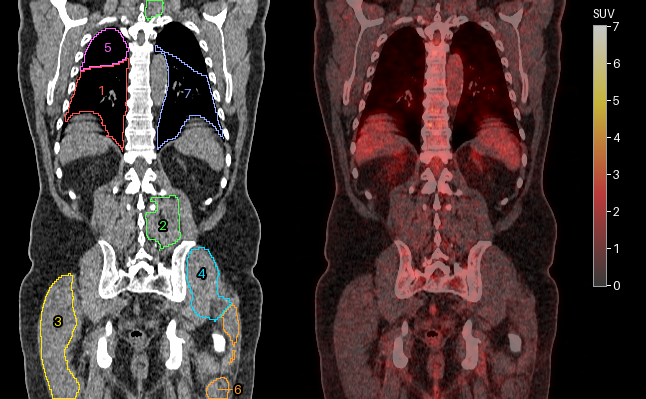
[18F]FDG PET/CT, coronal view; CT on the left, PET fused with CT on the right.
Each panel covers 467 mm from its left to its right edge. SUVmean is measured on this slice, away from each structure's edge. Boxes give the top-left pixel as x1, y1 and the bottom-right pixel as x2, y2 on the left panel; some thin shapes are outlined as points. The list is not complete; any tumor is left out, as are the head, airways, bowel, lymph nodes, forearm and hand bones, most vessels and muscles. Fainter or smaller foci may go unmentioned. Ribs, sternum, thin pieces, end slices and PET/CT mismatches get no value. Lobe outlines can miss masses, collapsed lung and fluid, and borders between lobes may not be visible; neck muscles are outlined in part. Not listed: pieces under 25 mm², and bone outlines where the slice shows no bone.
The plane lies in the back part of the trunk.
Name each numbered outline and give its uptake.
1: right lower lobe, SUVmean about 0.7
2: left deep back muscles, SUVmean about 0.7
3: right gluteus maximus, SUVmean about 0.6
4: left gluteus medius, SUVmean about 0.6
5: right upper lobe, SUVmean about 0.5
6: left gluteus maximus, SUVmean about 0.6
7: left lower lobe, SUVmean about 0.8
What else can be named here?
Left kidney: x1=177 y1=159 x2=184 y2=166
Liver: x1=59 y1=114 x2=109 y2=164; SUVmean about 1.7
Left upper lobe: x1=155 y1=22 x2=206 y2=74; SUVmean about 0.5
Spleen: x1=174 y1=122 x2=223 y2=169; SUVmean about 1.7
Aorta: x1=150 y1=54 x2=167 y2=108; SUVmean about 1.6
Right deep back muscles: x1=99 y1=197 x2=136 y2=258 and x1=119 y1=0 x2=138 y2=21; SUVmean about 0.9
Right gluteus medius: x1=80 y1=244 x2=102 y2=299; SUVmean about 0.6
Left ilium: x1=171 y1=240 x2=194 y2=301; SUVmean about 1.2
Left hip bone: x1=165 y1=320 x2=184 y2=368; SUVmean about 1.0
Right ilium: x1=98 y1=240 x2=117 y2=297; SUVmean about 1.5
Right ischium: x1=96 y1=320 x2=111 y2=368; SUVmean about 0.7
Sacrum: x1=112 y1=260 x2=170 y2=297; SUVmean about 1.5
Left femur: x1=213 y1=333 x2=224 y2=351
Left scapula: outline 223,4 226,7 225,16 221,24 223,50 226,70 231,79 231,95 228,102 226,100 226,77 223,70 221,34 216,24 206,20 204,16 216,15 219,12 218,9 219,11 223,10; SUVmean about 0.7
Right scapula: outline 50,0 65,0 65,12 70,19 74,21 77,19 86,20 84,23 70,27 65,32 59,51 58,74 54,82 51,102 48,104 48,84 55,76 60,43 65,29 57,7; SUVmean about 0.8
Vertebrae (parts of 17 levels): x1=140 y1=4 x2=142 y2=10 and x1=138 y1=13 x2=143 y2=20 and x1=129 y1=15 x2=159 y2=31 and x1=122 y1=17 x2=128 y2=23 and x1=129 y1=30 x2=136 y2=38 and x1=143 y1=30 x2=150 y2=46 and x1=132 y1=41 x2=137 y2=46 and x1=130 y1=47 x2=149 y2=61 and x1=130 y1=62 x2=148 y2=74 and x1=129 y1=73 x2=148 y2=87 and x1=127 y1=90 x2=151 y2=102 and x1=127 y1=103 x2=151 y2=117 and x1=126 y1=118 x2=153 y2=132 and x1=124 y1=131 x2=154 y2=147 and x1=127 y1=150 x2=152 y2=162 and x1=124 y1=169 x2=139 y2=192 and x1=141 y1=169 x2=154 y2=192 and x1=126 y1=182 x2=130 y2=192 and x1=149 y1=184 x2=154 y2=194 and x1=113 y1=187 x2=117 y2=192 and x1=158 y1=189 x2=164 y2=194 and x1=137 y1=195 x2=143 y2=209 and x1=127 y1=204 x2=129 y2=209 and x1=151 y1=204 x2=154 y2=209 and x1=138 y1=214 x2=143 y2=228 and x1=138 y1=232 x2=143 y2=244 and x1=136 y1=247 x2=151 y2=259 and x1=129 y1=259 x2=134 y2=261; SUVmean about 2.0
Right ribs: x1=99 y1=19 x2=115 y2=23 and x1=121 y1=28 x2=127 y2=36 and x1=80 y1=36 x2=89 y2=46 and x1=129 y1=43 x2=130 y2=48 and x1=75 y1=52 x2=81 y2=61 and x1=71 y1=67 x2=76 y2=76 and x1=68 y1=82 x2=74 y2=93 and x1=63 y1=101 x2=67 y2=111 and x1=57 y1=120 x2=61 y2=128 and x1=54 y1=142 x2=58 y2=153 and x1=124 y1=154 x2=126 y2=160 and x1=56 y1=169 x2=60 y2=177 and x1=69 y1=191 x2=74 y2=198
Left ribs: x1=160 y1=17 x2=170 y2=25 and x1=185 y1=22 x2=198 y2=33 and x1=151 y1=30 x2=155 y2=38 and x1=200 y1=41 x2=206 y2=51 and x1=205 y1=58 x2=211 y2=66 and x1=209 y1=73 x2=215 y2=83 and x1=213 y1=92 x2=218 y2=100 and x1=218 y1=109 x2=223 y2=119 and x1=223 y1=129 x2=228 y2=138 and x1=226 y1=154 x2=229 y2=166 and x1=221 y1=178 x2=225 y2=186 and x1=205 y1=199 x2=211 y2=203